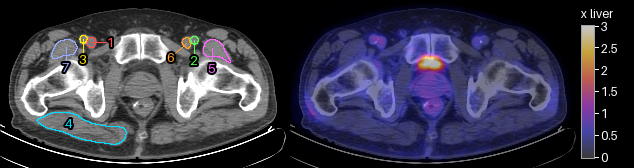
FDG PET/CT, transverse slice; left: CT; right: fused PET/CT.
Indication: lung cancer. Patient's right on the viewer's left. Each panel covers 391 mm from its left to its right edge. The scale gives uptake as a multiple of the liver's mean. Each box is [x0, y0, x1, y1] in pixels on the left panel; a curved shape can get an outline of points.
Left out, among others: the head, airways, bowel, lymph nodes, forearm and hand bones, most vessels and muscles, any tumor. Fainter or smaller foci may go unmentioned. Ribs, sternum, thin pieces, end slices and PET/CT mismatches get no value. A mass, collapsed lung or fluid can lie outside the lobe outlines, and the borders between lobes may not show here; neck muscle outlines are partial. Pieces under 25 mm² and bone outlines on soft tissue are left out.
The slice passes through the pelvis.
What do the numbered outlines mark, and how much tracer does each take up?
1: right femoral vein
2: left femoral artery
3: right femoral artery
4: right gluteus maximus, about 0.3 x liver
5: left iliopsoas muscle, about 0.2 x liver
6: left femoral vein
7: right iliopsoas muscle, about 0.3 x liver
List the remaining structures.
Left gluteus maximus: [152, 110, 256, 143]; about 0.3 x liver
Left ischium: [177, 78, 205, 117]; about 0.3 x liver
Left pubis: [141, 34, 167, 62]; about 0.5 x liver
Right ischium: [78, 81, 104, 117]; about 0.5 x liver
Right pubis: [114, 34, 139, 63]; about 0.6 x liver
Coccyx or lowest sacrum: [139, 134, 143, 139]
Left femur: [190, 59, 260, 110]; about 0.2 x liver
Right femur: [21, 60, 88, 115]; about 0.3 x liver
There is increased uptake at [129, 57, 151, 68] (peak above the display maximum of 3 x liver).